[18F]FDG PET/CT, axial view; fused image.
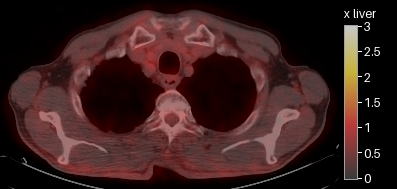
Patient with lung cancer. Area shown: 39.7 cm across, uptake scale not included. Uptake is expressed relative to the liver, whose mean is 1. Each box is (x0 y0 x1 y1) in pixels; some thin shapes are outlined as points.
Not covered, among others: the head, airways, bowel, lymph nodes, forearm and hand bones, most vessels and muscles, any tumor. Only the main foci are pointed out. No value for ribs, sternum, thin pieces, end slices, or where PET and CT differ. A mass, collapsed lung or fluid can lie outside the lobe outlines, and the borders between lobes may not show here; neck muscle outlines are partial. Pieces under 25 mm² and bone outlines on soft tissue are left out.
Thoracic level.
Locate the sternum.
At (180 19 190 29) and (150 19 160 29).
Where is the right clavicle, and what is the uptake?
At (127 26 154 47); mean uptake 0.5 times the liver's.
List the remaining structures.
Left upper lobe: (177 53 254 130); mean uptake 0.2 times the liver's
Left scapula: outline 285,108 296,110 298,116 281,126 274,150 275,162 267,161 265,147 258,140 250,140 226,149 238,142 269,133 278,112; mean uptake 0.3 times the liver's
Right thyroid lobe: (154 39 168 56)
Left clavicle: (185 25 216 46); mean uptake 0.4 times the liver's
Left ribs: (221 42 236 58) and (252 70 263 91) and (186 107 192 121) and (233 111 256 134)
Left thyroid lobe: (169 40 186 54)
Vertebrae (parts of two levels): (156 90 186 109) and outline 161,112 168,112 163,119 170,127 179,121 175,112 183,112 185,120 196,126 200,133 198,135 182,130 170,140 167,133 160,128 146,132 144,128 155,121; mean uptake 0.4 times the liver's
Right scapula: outline 50,111 58,114 67,136 94,143 103,150 92,144 78,143 70,149 67,162 59,162 62,144 56,128 40,117 40,112; mean uptake 0.4 times the liver's
Right ribs: (105 46 124 58) and (75 69 89 83) and (74 95 82 116) and (140 107 158 128)
Left deep back muscles: (174 133 200 153); mean uptake 0.4 times the liver's
Right deep back muscles: (137 131 165 151); mean uptake 0.3 times the liver's
Right upper lobe: (81 57 162 131); mean uptake 0.2 times the liver's